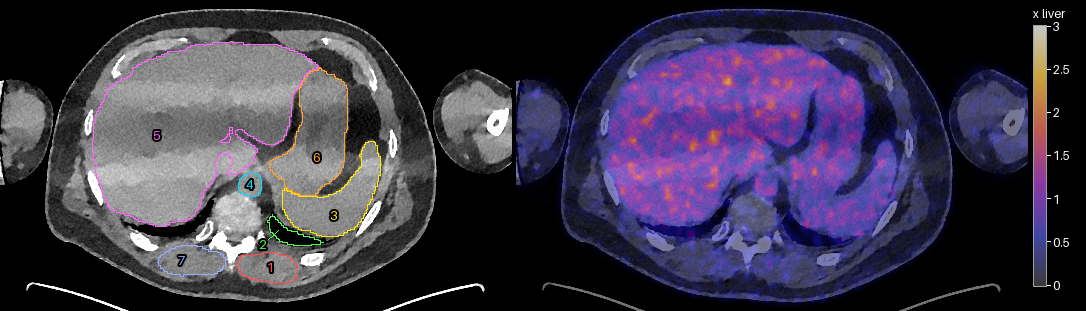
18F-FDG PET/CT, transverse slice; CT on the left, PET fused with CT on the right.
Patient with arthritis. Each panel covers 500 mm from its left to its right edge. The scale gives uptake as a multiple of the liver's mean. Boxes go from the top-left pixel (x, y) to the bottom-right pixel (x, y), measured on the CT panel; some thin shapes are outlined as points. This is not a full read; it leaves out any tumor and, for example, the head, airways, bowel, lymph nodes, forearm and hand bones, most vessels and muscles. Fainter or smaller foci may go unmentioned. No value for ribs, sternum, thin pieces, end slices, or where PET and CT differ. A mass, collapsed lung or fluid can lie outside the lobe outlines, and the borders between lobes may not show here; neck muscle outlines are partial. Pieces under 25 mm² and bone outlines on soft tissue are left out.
Level of the lung bases and upper abdomen.
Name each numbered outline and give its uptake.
1: left deep back muscles, mean uptake 0.4 times the liver's
2: left lower lobe
3: spleen, mean uptake 0.8 times the liver's
4: aorta, mean uptake 0.9 times the liver's
5: liver, mean uptake on this slice 1.0 times the whole liver's mean
6: stomach, mean uptake 0.9 times the liver's; in or next to it: peak uptake 2.1 times the liver's mean
7: right deep back muscles, mean uptake 0.4 times the liver's
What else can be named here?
Right lower lobe: outline (210, 203) (205, 219) (191, 232) (183, 235) (152, 235) (138, 229) (183, 227) (205, 213)
Inferior vena cava: (216, 154) to (231, 172)
Left humerus: (487, 107) to (509, 135); mean uptake 0.1 times the liver's
Vertebrae (parts of two levels): (215, 193) to (257, 227) and (239, 222) to (248, 227) and (209, 230) to (226, 252) and (242, 236) to (252, 244) and outline (215, 243) (226, 243) (230, 248) (238, 245) (252, 245) (252, 249) (235, 256) (230, 272) (227, 267) (227, 254) (218, 249)
Right ribs: (112, 57) to (122, 77) and (84, 111) to (91, 136) and (89, 174) to (103, 205) and (197, 222) to (212, 240) and (130, 233) to (158, 250)
Left ribs: (368, 70) to (377, 91) and (389, 131) to (396, 157) and (355, 203) to (379, 238) and (257, 232) to (263, 241) and (299, 254) to (324, 265)